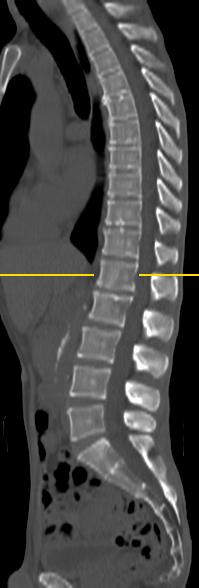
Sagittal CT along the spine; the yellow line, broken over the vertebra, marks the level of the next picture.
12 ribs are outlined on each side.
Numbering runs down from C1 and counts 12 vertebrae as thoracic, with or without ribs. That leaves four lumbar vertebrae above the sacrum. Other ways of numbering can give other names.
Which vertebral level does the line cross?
The line crosses the T12 vertebral body.
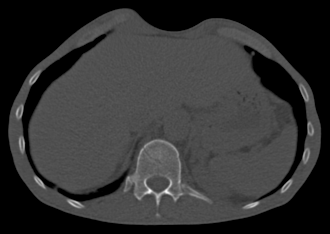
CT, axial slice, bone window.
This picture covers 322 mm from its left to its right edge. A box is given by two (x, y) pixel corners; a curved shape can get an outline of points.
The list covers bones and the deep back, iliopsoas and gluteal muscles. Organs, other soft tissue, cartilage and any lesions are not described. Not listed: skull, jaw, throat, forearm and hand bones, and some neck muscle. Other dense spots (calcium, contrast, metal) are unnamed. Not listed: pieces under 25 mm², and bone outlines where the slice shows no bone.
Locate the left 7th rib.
At (300, 83)-(308, 101).
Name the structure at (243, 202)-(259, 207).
Left 11th rib.
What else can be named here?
Right 9th rib: (19, 136)-(23, 152)
Right 8th rib: (16, 103)-(23, 118)
Right 11th rib: (67, 199)-(83, 207)
Right 10th rib: (33, 176)-(45, 187)
Left 12th rib: (183, 184)-(211, 203)
Right deep back muscles: (96, 196)-(154, 219)
T12 vertebra: (133, 139)-(183, 206)
Left 10th rib: (281, 179)-(292, 192)
Left 8th rib: (307, 122)-(312, 135)
Right 12th rib: (124, 176)-(133, 191)
Left 9th rib: (303, 148)-(309, 162)
Left deep back muscles: (163, 197)-(225, 221)
Right 7th rib: (29, 70)-(40, 84)